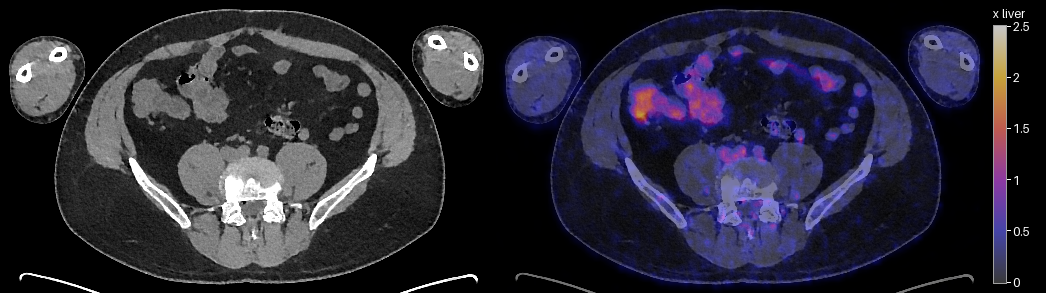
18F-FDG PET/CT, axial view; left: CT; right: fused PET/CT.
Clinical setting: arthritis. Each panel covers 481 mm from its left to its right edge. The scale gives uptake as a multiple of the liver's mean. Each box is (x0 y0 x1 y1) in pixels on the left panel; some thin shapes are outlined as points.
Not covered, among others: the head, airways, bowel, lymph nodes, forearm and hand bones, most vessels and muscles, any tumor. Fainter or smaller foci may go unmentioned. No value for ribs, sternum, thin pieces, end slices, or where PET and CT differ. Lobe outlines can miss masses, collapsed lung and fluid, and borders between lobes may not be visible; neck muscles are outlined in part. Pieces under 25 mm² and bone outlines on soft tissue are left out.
Level of the iliac crests.
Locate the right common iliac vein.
At (223 148 236 158).
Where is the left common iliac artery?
At (257 145 268 156).
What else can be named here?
Right psoas muscle: (180 145 222 201); about 0.2 x liver
Left iliac bone: outline 375,151 377,166 374,172 339,200 314,230 309,230 310,213 315,205 348,184; about 0.4 x liver
Right paraspinal muscles: (191 217 247 264); about 0.2 x liver
Right iliac bone: outline 127,153 133,156 150,184 182,207 191,222 188,230 173,220 166,208 135,180 127,164; about 0.4 x liver
Left gluteus medius: outline 360,186 365,186 364,195 344,212 335,213 335,210
Right common iliac artery: (237 145 250 155)
Left psoas muscle: (278 143 322 196); about 0.2 x liver
Left paraspinal muscles: (260 219 308 264); about 0.2 x liver
Vertebrae (parts of two levels): (206 165 301 221) and (227 213 245 226) and (266 213 277 221); about 0.3 x liver